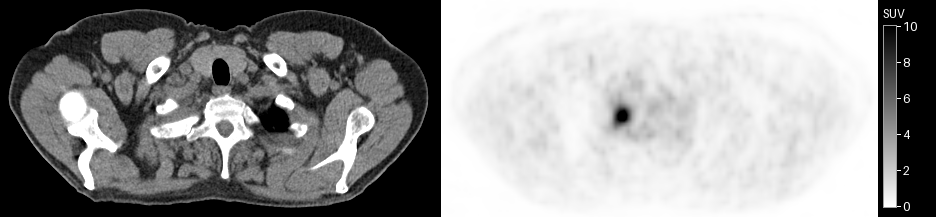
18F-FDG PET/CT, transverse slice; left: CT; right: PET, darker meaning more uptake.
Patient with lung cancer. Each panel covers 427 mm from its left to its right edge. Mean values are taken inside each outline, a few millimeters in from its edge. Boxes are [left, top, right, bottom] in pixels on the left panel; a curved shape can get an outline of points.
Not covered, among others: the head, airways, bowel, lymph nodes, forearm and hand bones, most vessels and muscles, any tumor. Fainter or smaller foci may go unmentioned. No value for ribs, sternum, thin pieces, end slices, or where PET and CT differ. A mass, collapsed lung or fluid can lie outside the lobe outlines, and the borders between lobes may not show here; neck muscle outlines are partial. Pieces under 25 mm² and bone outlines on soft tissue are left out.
Level of the thoracic inlet.
Left upper lobe: [263, 109, 285, 128]. The left thyroid lobe is at [220, 48, 245, 76], SUVmean about 1.0. Right thyroid lobe, [192, 48, 219, 77], SUVmean about 1.1. The left deep back muscles are at [231, 142, 261, 173], SUVmean about 0.9. Right deep back muscles, [185, 139, 219, 171], SUVmean about 0.8. Left clavicle, [262, 53, 286, 75], SUVmean about 1.1. The right clavicle is at [147, 55, 170, 82], SUVmean about 1.0. The right humerus is at [60, 92, 86, 121], SUVmean about 1.0. The left scapula is at outline 360,107 371,113 373,123 358,136 355,156 345,176 346,190 338,192 336,184 343,169 339,162 308,169 337,151 345,137 350,114, SUVmean about 1.1. Right scapula outline 87,106 95,110 99,129 117,147 111,153 102,149 94,152 89,164 92,189 85,185 78,165 86,143 81,136 72,134 65,124 78,119: SUVmean about 1.2. Vertebrae (parts of two levels) [206, 95, 244, 114] and outline 206,115 241,115 245,127 253,132 228,148 225,178 222,176 222,148 217,140 211,136 199,136 191,141 186,138 192,128 205,122: SUVmean about 2.3. Right ribs: [157, 100, 176, 113] and [152, 116, 197, 138]. The left ribs are at [276, 95, 293, 108] and [244, 108, 255, 121] and [291, 123, 305, 136].
A focus of increased uptake lies in the lower neck or upper chest, right of the midline, next to a right rib, at [170, 100, 191, 128]; peak over SUV 10, where the scale ends.